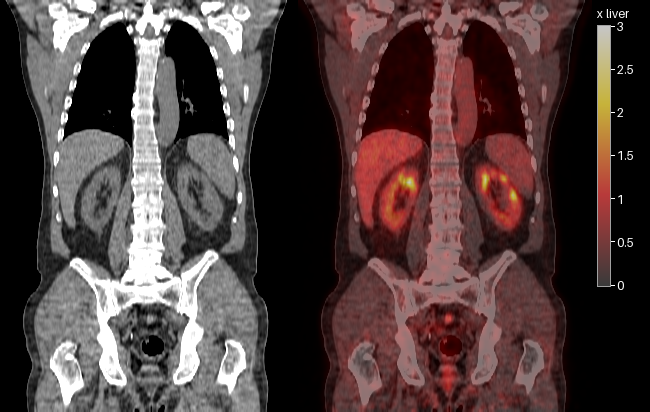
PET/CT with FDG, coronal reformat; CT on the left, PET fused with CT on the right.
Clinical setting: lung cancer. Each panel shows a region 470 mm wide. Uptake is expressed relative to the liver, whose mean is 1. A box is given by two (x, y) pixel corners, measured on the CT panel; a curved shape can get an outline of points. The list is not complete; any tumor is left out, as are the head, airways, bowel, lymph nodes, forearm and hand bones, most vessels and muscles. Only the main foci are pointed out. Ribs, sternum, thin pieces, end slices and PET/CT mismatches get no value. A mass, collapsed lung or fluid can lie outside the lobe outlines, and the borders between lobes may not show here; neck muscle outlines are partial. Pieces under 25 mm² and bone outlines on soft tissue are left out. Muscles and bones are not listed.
The plane lies in the back part of the trunk.
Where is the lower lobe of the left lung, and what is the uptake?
At (175, 69)-(227, 139); about 0.3 x liver.
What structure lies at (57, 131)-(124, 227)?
Liver, mean uptake on this slice 1.0 times the whole liver's mean.
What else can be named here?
Upper lobe of the left lung: (165, 22)-(223, 105); about 0.2 x liver
Right kidney: (81, 165)-(120, 233); about 1.3 x liver
Spleen: (187, 134)-(234, 199); about 0.6 x liver
Aorta: (155, 56)-(178, 146); about 0.7 x liver
Upper lobe of the right lung: (75, 22)-(134, 90); about 0.3 x liver
Lower lobe of the right lung: (64, 66)-(134, 143); about 0.3 x liver
Left kidney: (177, 165)-(223, 230); about 1.0 x liver
On PET there is increased uptake at (185, 175)-(189, 186) and (213, 194)-(217, 199), in or next to the left kidney (brightest of these: up to 2.6 x liver). On PET there is increased uptake at (106, 178)-(115, 186), in or next to the right kidney (up to 2.9 x liver).